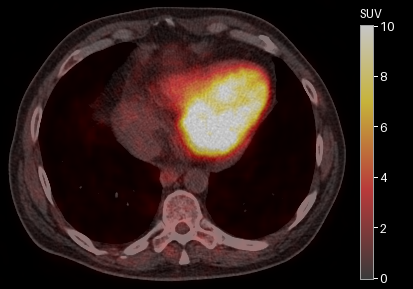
FDG PET/CT, axial view; fused image.
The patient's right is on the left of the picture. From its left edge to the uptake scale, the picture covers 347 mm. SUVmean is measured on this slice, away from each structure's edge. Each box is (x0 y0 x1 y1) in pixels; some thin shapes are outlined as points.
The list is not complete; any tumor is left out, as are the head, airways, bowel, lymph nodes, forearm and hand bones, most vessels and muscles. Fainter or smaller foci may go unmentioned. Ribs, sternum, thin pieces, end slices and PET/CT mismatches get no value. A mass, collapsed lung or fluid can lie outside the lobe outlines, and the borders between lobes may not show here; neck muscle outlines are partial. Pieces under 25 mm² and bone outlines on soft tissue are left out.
The slice passes through the chest.
Structures:
- Lower lobe of the left lung: (206 93 315 238); mean SUV 0.4
- Lower lobe of the right lung: (39 105 161 243); mean SUV 0.4
- Middle lobe of the right lung: (43 43 133 118); mean SUV 0.3
- Upper lobe of the left lung: (274 59 304 99)
- Heart muscle: outline 242,63 255,63 270,79 269,99 258,121 235,149 227,152 197,149 180,129 182,108; mean SUV 9.5
- Right atrium: (119 99 164 152) and (154 97 159 106); mean SUV 1.3
- Left ventricle: (194 70 262 138); mean SUV 8.9
- Right ventricle: (153 59 241 109); mean SUV 4.3
- Aorta: (183 168 207 192); mean SUV 0.8
- IVC: (128 143 161 159)
- Left paraspinal muscles: (189 244 241 264); mean SUV 0.8
- Right paraspinal muscles: (131 245 179 266); mean SUV 0.9
- Vertebrae (parts of two levels): (153 191 216 252) and (180 250 188 263); mean SUV 1.4
- Right ribs: (59 50 80 75) and (31 108 41 141) and (39 168 53 206) and outline 160,221 161,222 161,228 159,230 156,231 148,238 147,240 147,245 144,248 144,249 139,250 138,252 134,252 133,253 126,253 125,255 123,256 125,255 125,250 127,250 128,248 131,246 131,245 133,245 135,244 137,240 139,240 143,237 145,237 157,225 157,224 and outline 68,230 82,234 90,240 97,250 107,253 94,253 80,246 69,235
- Left ribs: (260 36 278 53) and (303 80 316 104) and (316 136 321 166) and (288 193 315 229) and outline 203,220 234,239 264,242 265,246 259,249 242,249 219,242 216,234 203,225